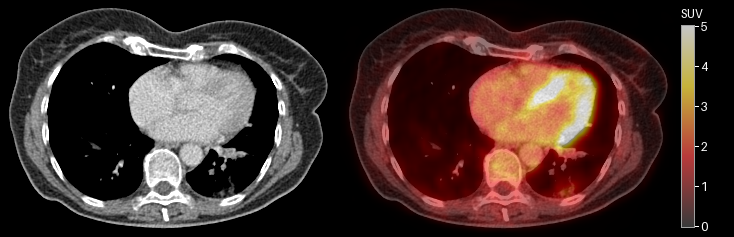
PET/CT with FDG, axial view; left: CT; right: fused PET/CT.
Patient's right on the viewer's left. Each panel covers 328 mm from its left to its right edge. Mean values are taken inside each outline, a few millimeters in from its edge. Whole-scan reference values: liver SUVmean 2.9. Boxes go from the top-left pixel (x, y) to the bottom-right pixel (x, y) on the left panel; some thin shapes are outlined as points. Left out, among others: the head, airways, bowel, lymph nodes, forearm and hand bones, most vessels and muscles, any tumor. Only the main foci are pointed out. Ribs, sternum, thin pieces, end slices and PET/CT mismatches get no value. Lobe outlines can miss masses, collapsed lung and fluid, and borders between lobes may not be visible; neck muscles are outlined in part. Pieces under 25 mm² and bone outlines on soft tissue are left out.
Thoracic level.
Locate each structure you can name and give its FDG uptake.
[{"structure": "left lower lobe", "location": "(187, 145) to (267, 197)", "uptake": "SUVmean 0.8, well below the liver"}, {"structure": "right lower lobe", "location": "(48, 106) to (152, 199)", "uptake": "SUVmean 0.8, well below the liver"}, {"structure": "right middle lobe", "location": "(48, 43) to (166, 120)", "uptake": "SUVmean 0.5, well below the liver"}, {"structure": "left upper lobe", "location": "outline (225, 54) (254, 61) (271, 78) (278, 113) (269, 151) (254, 144) (230, 142) (250, 124) (258, 88) (241, 64) (219, 57)", "uptake": "SUVmean 0.9, well below the liver"}, {"structure": "myocardium", "location": "outline (227, 71) (244, 72) (251, 78) (257, 97) (247, 124) (238, 133) (221, 137) (218, 132) (234, 125) (244, 113) (248, 99) (244, 83) (231, 77) (214, 93) (206, 96) (188, 94)", "uptake": "above SUV 5, the top of the scale"}, {"structure": "left atrium", "location": "(153, 112) to (217, 140)", "uptake": "SUVmean 2.6, similar to the liver"}, {"structure": "right atrium", "location": "(128, 72) to (177, 128)", "uptake": "SUVmean 2.2, below the liver"}, {"structure": "left ventricle", "location": "(185, 78) to (247, 131)", "uptake": "SUVmean 3.2, similar to the liver"}, {"structure": "right ventricle", "location": "(159, 63) to (226, 96)", "uptake": "SUVmean 2.4, below the liver"}, {"structure": "aorta", "location": "(179, 143) to (203, 167)", "uptake": "SUVmean 2.3, below the liver"}, {"structure": "left deep back muscles", "location": "(170, 205) to (214, 219)", "uptake": "SUVmean 1.0"}, {"structure": "right deep back muscles", "location": "(121, 205) to (160, 219)", "uptake": "SUVmean 1.2"}, {"structure": "sternum", "location": "(148, 43) to (189, 58)"}, {"structure": "vertebrae (parts of two levels)", "location": "(131, 149) to (194, 208) and (162, 208) to (167, 219)", "uptake": "SUVmean 2.5"}, {"structure": "right ribs", "location": "(48, 68) to (58, 85) and (42, 97) to (47, 111) and (42, 126) to (47, 145) and (51, 158) to (63, 179) and (84, 197) to (103, 205)"}, {"structure": "left ribs", "location": "(230, 46) to (251, 57) and (272, 75) to (281, 90) and (279, 101) to (284, 114) and (275, 126) to (280, 147) and (258, 158) to (269, 181) and (221, 195) to (243, 205)"}]